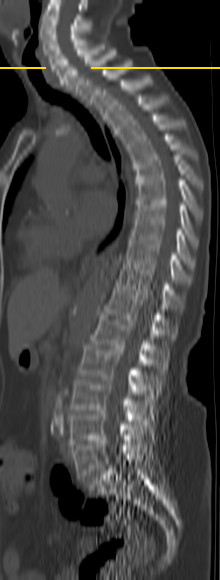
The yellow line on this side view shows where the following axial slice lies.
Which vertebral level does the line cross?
Level: C6.
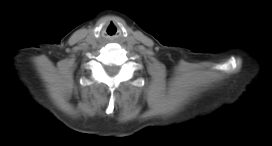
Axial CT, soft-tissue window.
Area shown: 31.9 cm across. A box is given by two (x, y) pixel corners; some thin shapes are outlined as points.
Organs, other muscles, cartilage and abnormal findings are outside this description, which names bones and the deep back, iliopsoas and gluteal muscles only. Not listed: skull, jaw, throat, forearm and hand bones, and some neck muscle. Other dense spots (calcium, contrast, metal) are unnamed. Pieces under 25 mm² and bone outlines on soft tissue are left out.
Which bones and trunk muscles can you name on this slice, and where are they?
[{"structure": "part of C5", "location": "(105, 44)-(119, 48)"}, {"structure": "C6", "location": "(97, 48)-(126, 63) and (87, 53)-(93, 57)"}, {"structure": "part of C7", "location": "outline (90, 61) (99, 64) (109, 77) (114, 77) (126, 64) (135, 63) (141, 67) (135, 69) (129, 78) (120, 81) (112, 90) (103, 81) (95, 79) (92, 71) (85, 67)"}, {"structure": "part of T1", "location": "(106, 94)-(114, 113) and (133, 79)-(143, 86) and (80, 79)-(90, 85)"}, {"structure": "left clavicle", "location": "(218, 60)-(234, 68)"}, {"structure": "left paraspinal muscles", "location": "(117, 84)-(138, 113)"}, {"structure": "right paraspinal muscles", "location": "(82, 82)-(105, 108)"}]